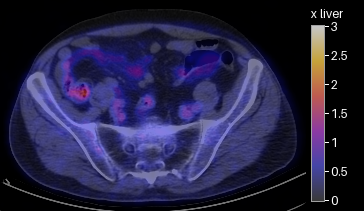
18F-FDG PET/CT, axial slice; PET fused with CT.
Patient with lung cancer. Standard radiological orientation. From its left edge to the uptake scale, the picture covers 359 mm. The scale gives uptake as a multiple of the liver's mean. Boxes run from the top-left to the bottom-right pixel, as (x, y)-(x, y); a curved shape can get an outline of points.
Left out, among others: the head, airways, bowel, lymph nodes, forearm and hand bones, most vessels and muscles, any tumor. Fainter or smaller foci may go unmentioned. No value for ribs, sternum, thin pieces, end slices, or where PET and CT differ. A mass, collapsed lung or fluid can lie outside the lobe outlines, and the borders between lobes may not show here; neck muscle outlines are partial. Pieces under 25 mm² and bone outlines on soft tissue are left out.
Pelvis.
Left iliac artery at (191, 105)-(197, 111). Right iliac artery at (114, 100)-(123, 106). The left iliac vein is at (179, 109)-(192, 118). Right iliac vein: (110, 106)-(118, 116). Left paraspinal muscles: (159, 177)-(179, 188). Right paraspinal muscles, (120, 176)-(144, 190), about 0.4 x liver. The left gluteus maximus is at outline (253, 142) (259, 142) (261, 146) (252, 160) (210, 186) (194, 187) (222, 158), about 0.3 x liver. Right gluteus maximus, outline (39, 150) (79, 161) (101, 178) (107, 188) (91, 187) (51, 168) (41, 159), about 0.3 x liver. The left gluteus medius is at outline (269, 87) (275, 90) (278, 99) (271, 126) (263, 133) (219, 153) (224, 140) (260, 109), about 0.3 x liver. Right gluteus medius, (22, 103)-(79, 155), about 0.4 x liver. Left gluteus minimus: (237, 89)-(262, 123). Right gluteus minimus at (35, 103)-(60, 127). The left iliopsoas muscle is at (193, 69)-(246, 118), about 0.3 x liver. Right iliopsoas muscle, (52, 85)-(114, 122), about 0.4 x liver. Left iliac bone, outline (251, 59) (262, 65) (252, 104) (227, 131) (207, 167) (196, 178) (189, 180) (190, 165) (202, 137) (202, 122) (218, 120) (232, 108) (247, 77), about 0.4 x liver. Right iliac bone, outline (37, 72) (42, 73) (55, 102) (70, 119) (79, 124) (94, 123) (97, 141) (111, 168) (112, 180) (104, 177) (92, 165) (72, 134) (32, 96) (27, 88) (27, 80), about 0.5 x liver. The sacrum is at (95, 122)-(202, 183), about 0.3 x liver.